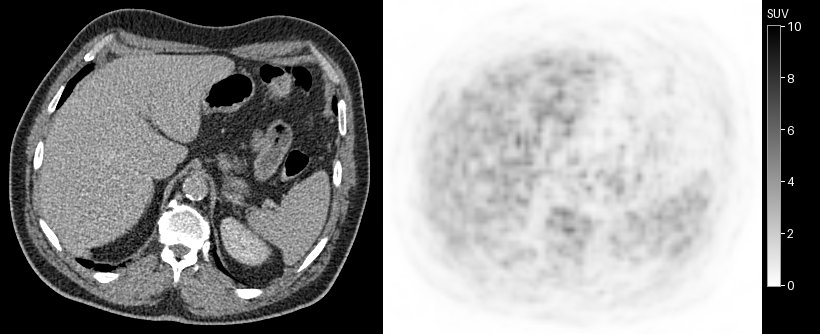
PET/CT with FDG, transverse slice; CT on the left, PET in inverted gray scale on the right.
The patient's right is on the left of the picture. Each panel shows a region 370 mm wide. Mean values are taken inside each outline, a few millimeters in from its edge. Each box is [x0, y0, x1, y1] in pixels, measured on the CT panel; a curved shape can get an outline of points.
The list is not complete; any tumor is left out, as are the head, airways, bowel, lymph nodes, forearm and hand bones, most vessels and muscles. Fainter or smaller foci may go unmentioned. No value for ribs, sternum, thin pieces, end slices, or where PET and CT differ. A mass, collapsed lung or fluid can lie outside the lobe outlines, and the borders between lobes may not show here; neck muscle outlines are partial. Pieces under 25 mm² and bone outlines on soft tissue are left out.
Lower chest and upper abdomen.
Left kidney at [220, 218, 268, 265]. The liver is at [40, 55, 234, 256], mean SUV 2.3. Lower lobe of the left lung at [215, 255, 225, 271]. The lower lobe of the right lung is at [58, 75, 83, 105] and [78, 260, 106, 271]. Middle lobe of the right lung at [78, 66, 91, 74]. Upper lobe of the left lung: [334, 100, 336, 109]. Pancreas at [220, 158, 229, 168]. Spleen, [247, 170, 330, 265], mean SUV 2.2, similar to the liver. Stomach with its contents [201, 69, 256, 112] and [223, 175, 249, 197]: mean SUV 0.8, well below the liver. Aorta [183, 175, 208, 200]: mean SUV 1.6, below the liver. IVC [149, 156, 176, 179]: mean SUV 1.9, below the liver. Left paraspinal muscles [182, 269, 235, 311]: mean SUV 0.8. Right paraspinal muscles [108, 261, 170, 300]: mean SUV 1.0. The vertebrae (parts of two levels) are at [158, 201, 209, 260] and [161, 249, 173, 256] and [163, 255, 194, 279], mean SUV 3.0. The right ribs are at [49, 87, 63, 112] and [33, 143, 42, 168] and [41, 221, 60, 251] and [95, 273, 117, 282]. Left ribs: [338, 100, 345, 134] and [334, 163, 340, 186] and [298, 240, 325, 271] and [203, 243, 208, 254] and [237, 289, 259, 297].